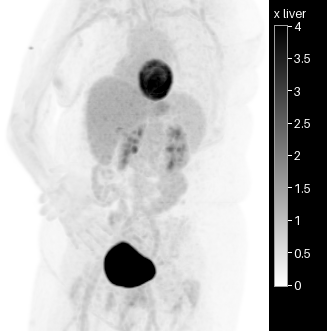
FDG PET of the trunk, maximum intensity projection, left anterior oblique view, rotated 35°, shoulders to thighs, in inverted gray scale.
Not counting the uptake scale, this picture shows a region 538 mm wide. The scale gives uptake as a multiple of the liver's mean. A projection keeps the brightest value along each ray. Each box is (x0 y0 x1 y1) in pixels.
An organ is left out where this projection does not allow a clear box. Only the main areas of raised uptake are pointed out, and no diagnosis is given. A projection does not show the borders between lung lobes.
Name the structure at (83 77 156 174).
Liver, projected value about 1.1 x the liver's mean.
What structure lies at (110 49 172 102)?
Heart, peak above 4 times the liver's mean, the top of the scale.
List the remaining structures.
Urinary bladder: (102 249 157 289); peak above 4 times the liver's mean, the top of the scale
Left kidney: (160 118 191 175); peak uptake 2.4 times the liver's mean
Right kidney: (113 122 147 176); peak uptake 2.7 times the liver's mean
Spleen: (161 92 206 154); projected value about 0.8 x the liver's mean
There is also increased uptake at (106 241 145 257) on this projection (peak above 4 times the liver's mean, the top of the scale).